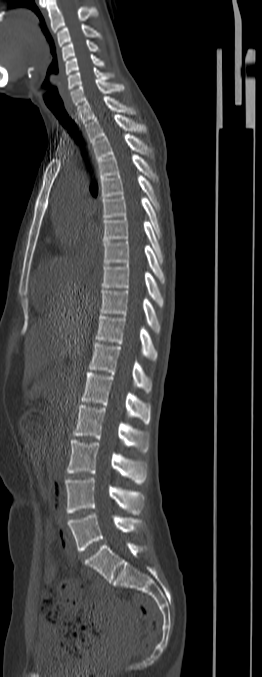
CT, side view through the middle of the spine, bone window.
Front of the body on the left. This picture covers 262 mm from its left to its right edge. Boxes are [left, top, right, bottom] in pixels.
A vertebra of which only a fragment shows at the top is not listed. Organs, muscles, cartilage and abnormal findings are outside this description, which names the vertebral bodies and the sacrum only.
The C2 vertebra is at [46, 0, 64, 32] (cut by the top edge). C3: [58, 31, 69, 42]. C4: [62, 45, 73, 55]. C5 at [65, 61, 76, 70]. C6 at [68, 75, 80, 86]. C7 at [71, 89, 84, 102]. The T1 vertebra is at [78, 104, 93, 120]. T2: [86, 123, 101, 139]. T3 at [94, 141, 110, 156]. T4: [98, 158, 117, 175]. The T5 vertebra is at [101, 178, 122, 196]. The T6 vertebra is at [104, 199, 126, 217]. T7 at [105, 220, 127, 238]. T8: [105, 244, 128, 261]. T9: [104, 267, 129, 287]. T10: [101, 290, 127, 313]. The T11 vertebra is at [97, 316, 124, 341]. The T12 vertebra is at [91, 344, 118, 371]. L1: [83, 375, 110, 402]. L2 at [75, 405, 104, 435]. The L3 vertebra is at [68, 442, 97, 472]. The L4 vertebra is at [66, 480, 94, 512]. The L5 vertebra is at [68, 515, 100, 549]. Sacrum and coccyx at [85, 543, 169, 667].